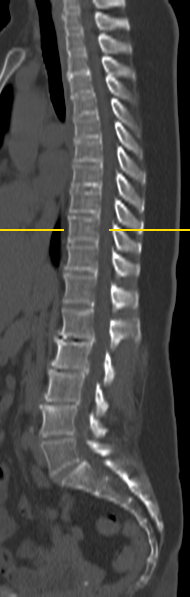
Sagittal CT along the spine; the yellow line, broken over the vertebra, marks the level of the next picture.
Level: T10.
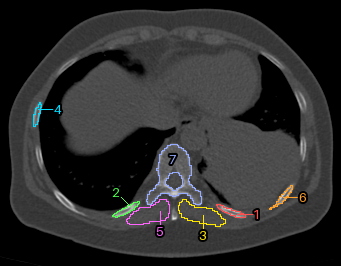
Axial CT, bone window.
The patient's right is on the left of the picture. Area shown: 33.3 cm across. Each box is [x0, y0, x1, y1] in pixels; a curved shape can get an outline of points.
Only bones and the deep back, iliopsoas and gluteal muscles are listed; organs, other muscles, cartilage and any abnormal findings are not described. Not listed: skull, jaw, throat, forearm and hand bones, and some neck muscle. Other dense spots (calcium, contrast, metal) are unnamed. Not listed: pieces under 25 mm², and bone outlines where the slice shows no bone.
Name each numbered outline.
1: left 10th rib
2: right 10th rib
3: left deep back muscles
4: right 7th rib
5: right deep back muscles
6: left 9th rib
7: T10 vertebra
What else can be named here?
Part of T9: [172, 208, 177, 220]
Left 6th rib: [263, 53, 283, 69]
Left 7th rib: [295, 91, 305, 112]
Left 8th rib: [301, 137, 305, 161]
Right 6th rib: [56, 59, 75, 75]
Right 8th rib: [36, 147, 43, 170]
Right 9th rib: [55, 190, 86, 215]